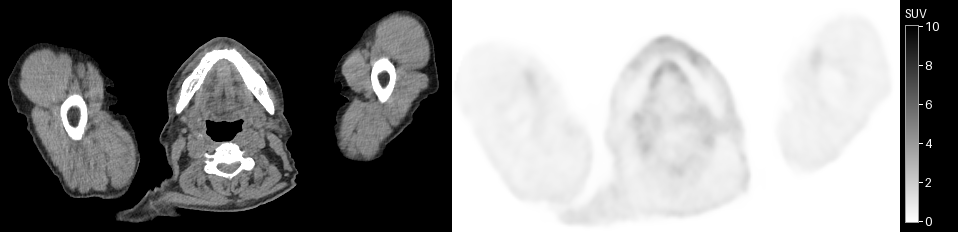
[18F]FDG PET/CT, axial slice; CT on the left, PET in inverted gray scale on the right.
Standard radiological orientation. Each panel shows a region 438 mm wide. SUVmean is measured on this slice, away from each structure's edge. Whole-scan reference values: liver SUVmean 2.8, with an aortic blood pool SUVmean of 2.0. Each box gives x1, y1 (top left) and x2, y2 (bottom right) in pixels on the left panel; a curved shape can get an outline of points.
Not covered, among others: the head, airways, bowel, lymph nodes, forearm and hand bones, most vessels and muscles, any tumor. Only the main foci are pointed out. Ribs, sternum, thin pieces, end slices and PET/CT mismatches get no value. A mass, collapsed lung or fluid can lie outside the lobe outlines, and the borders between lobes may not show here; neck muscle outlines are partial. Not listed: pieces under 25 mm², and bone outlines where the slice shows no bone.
Level of the middle cervical spine.
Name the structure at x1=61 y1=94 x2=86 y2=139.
Right humerus, SUVmean about 0.5.
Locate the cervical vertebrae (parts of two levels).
At x1=221 y1=144 x2=233 y2=149 and x1=205 y1=146 x2=253 y2=176.
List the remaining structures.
Left humerus: x1=372 y1=57 x2=395 y2=101; SUVmean about 0.4